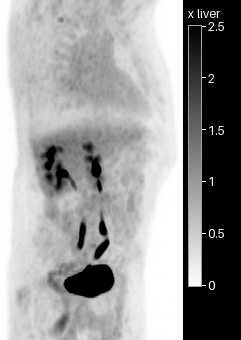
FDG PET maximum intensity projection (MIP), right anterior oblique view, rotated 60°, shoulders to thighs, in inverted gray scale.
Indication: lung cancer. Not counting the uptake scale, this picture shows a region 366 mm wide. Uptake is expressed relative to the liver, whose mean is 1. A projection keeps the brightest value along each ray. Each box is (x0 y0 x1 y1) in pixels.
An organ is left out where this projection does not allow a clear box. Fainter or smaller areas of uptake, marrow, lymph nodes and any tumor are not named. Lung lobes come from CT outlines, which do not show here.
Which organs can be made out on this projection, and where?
[{"structure": "liver", "location": "(28 117 152 205)", "uptake": "projected value about 1.1 x the liver's mean"}, {"structure": "left kidney", "location": "(78 139 110 198)", "uptake": "peak above 2.5 times the liver's mean, the top of the scale"}, {"structure": "right kidney", "location": "(34 142 77 203)", "uptake": "peak above 2.5 times the liver's mean, the top of the scale"}, {"structure": "urinary bladder", "location": "(61 264 115 298)", "uptake": "peak above 2.5 times the liver's mean, the top of the scale"}]
Further increased uptake at (93 239 109 260), (77 222 86 250) and (84 264 91 268) (highest among them: peak above 2.5 times the liver's mean, the top of the scale) lies outside the named organs, though on this projection it may overlap them. There is also increased uptake at (98 219 107 235) on this projection (peak above 2.5 times the liver's mean, the top of the scale).